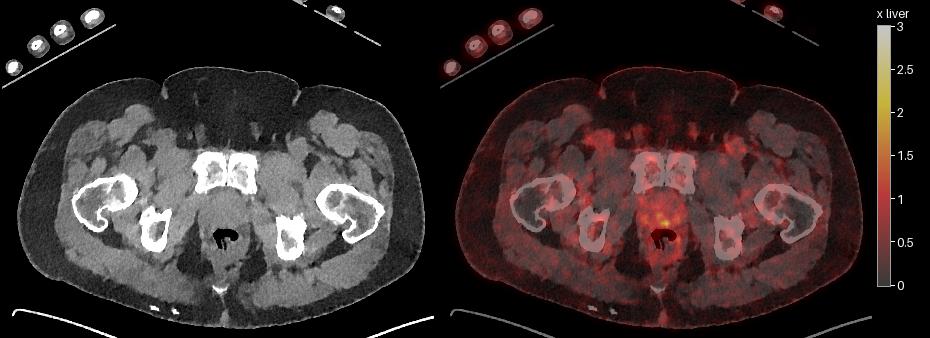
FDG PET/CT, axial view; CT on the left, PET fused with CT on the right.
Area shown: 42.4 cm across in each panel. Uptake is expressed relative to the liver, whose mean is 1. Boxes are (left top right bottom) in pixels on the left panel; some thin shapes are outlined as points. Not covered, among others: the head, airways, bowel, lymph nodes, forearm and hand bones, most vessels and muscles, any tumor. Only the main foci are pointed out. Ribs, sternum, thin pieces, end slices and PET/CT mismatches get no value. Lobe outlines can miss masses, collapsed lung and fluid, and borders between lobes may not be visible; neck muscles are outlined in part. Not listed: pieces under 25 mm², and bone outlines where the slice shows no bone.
Pelvis.
The right femoral vein is at (159 136 172 147). The left gluteus maximus is at (242 239 383 308), mean uptake 0.3 times the liver's. Right gluteus maximus, outline 64,224 73,225 111,249 167,267 192,285 194,300 187,303 168,300 85,268 68,254 62,243 61,227, mean uptake 0.3 times the liver's. Left iliopsoas (316 159 337 180): mean uptake 0.2 times the liver's. Right iliopsoas (121 145 146 171): mean uptake 0.2 times the liver's. Left ischium, (277 217 305 260), mean uptake 0.4 times the liver's. The left pubic bone is at (226 154 256 194), mean uptake 0.5 times the liver's. The right pubic bone is at (194 152 225 193), mean uptake 0.6 times the liver's. The right ischium is at (140 209 170 252), mean uptake 0.5 times the liver's. Coccyx or lowest sacrum at (213 281 225 292). Left femur, (317 181 385 242), mean uptake 0.2 times the liver's. The right femur is at (71 174 138 231), mean uptake 0.3 times the liver's.